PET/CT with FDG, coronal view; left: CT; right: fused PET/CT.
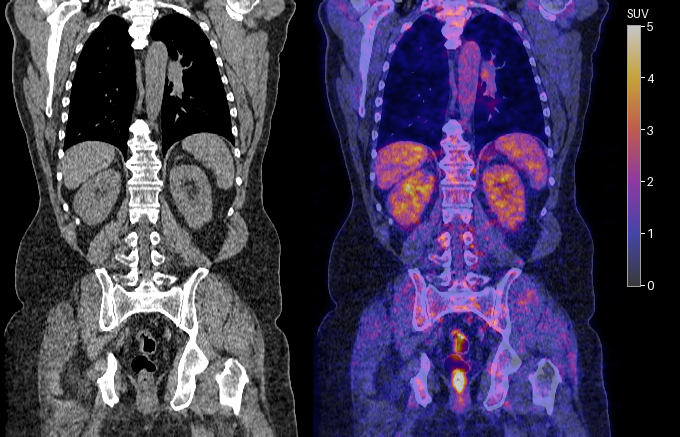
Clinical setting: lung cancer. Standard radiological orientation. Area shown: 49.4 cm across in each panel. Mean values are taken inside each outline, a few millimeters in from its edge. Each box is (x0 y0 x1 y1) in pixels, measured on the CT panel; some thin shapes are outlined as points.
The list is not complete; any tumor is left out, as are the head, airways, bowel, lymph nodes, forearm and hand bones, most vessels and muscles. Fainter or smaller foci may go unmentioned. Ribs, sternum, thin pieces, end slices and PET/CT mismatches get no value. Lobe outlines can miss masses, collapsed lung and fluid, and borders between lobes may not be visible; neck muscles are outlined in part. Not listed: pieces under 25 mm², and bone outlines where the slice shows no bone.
The plane lies in the back part of the trunk.
Left kidney (169 165 212 228): mean SUV 2.7, similar to the liver. Right kidney, (73 169 120 224), mean SUV 2.9, similar to the liver. The liver is at (62 141 114 188), mean SUV 2.6. The lower lobe of the left lung is at (161 86 234 153), mean SUV 0.7, well below the liver. Lower lobe of the right lung (63 64 135 157): mean SUV 0.7, well below the liver. The upper lobe of the left lung is at (151 13 224 95), mean SUV 0.6, well below the liver. The upper lobe of the right lung is at (71 15 133 93), mean SUV 0.7, well below the liver. Spleen (181 133 234 188): mean SUV 2.4, similar to the liver. Aorta, (145 41 167 125), mean SUV 1.8, below the liver. The pulmonary artery is at (168 64 182 91). Right gluteus maximus, (43 302 79 436), mean SUV 1.0. Left gluteus medius (197 274 256 355): mean SUV 1.3. Right gluteus medius (77 272 100 329): mean SUV 1.3. The left gluteus minimus is at (206 343 220 355). Left psoas muscle, (161 197 175 239), mean SUV 1.2. Right psoas muscle at (115 199 126 233). Left iliac bone, acetabulum and ischium (169 266 208 410): mean SUV 1.5. The right iliac bone is at (94 268 114 331), mean SUV 1.9. The right pelvic bone is at (98 353 118 406), mean SUV 1.7. Sacrum, (110 283 182 325), mean SUV 1.7. Right clavicle: (81 0 88 1). Left femur (215 358 246 413): mean SUV 0.8. Left humerus, (226 0 258 14), mean SUV 0.7. The right humerus is at (38 0 56 16), mean SUV 0.7. The left scapula is at (226 4 242 20), mean SUV 1.4. The right scapula is at outline 63,0 80,0 80,5 78,12 69,16 65,21 59,36 50,98 51,112 50,115 47,115 46,99 48,97 49,79 46,64 51,31 47,17, mean SUV 1.5. Vertebrae (parts of 13 levels), (116 0 126 5) and (129 0 153 14) and (129 17 150 33) and (130 30 147 44) and (133 45 143 48) and (133 120 145 128) and (129 128 153 145) and (129 146 157 162) and (127 165 161 183) and (129 188 159 205) and (129 208 157 222) and (150 231 158 243) and (126 233 136 245) and (115 251 137 265) and (151 251 163 263) and (113 272 137 284) and (135 272 175 290), mean SUV 1.9. The right ribs are at (108 2 118 10) and (123 11 129 18) and (87 23 97 31) and (75 45 81 53) and (70 62 74 70) and (65 83 70 89) and (62 98 68 106) and (62 113 67 121) and (59 131 62 140) and (58 150 62 158) and (57 173 60 179) and (63 203 67 209) and (76 219 78 222). Left ribs at (157 2 164 5) and (173 6 189 16) and (154 11 157 16) and (201 23 207 31) and (210 41 215 48) and (216 58 221 67) and (221 75 227 83) and (227 94 232 100) and (230 109 235 117) and (232 128 236 136) and (235 150 239 157) and (236 176 240 185) and (228 208 232 215).
Increased uptake in or close to the left kidney lies at (188 178 191 181); SUV up to 4.2 here. On PET there is increased uptake at (92 184 99 194) and (104 186 114 190), in or next to the right kidney (highest among them: SUV up to 4.7 here).
Further areas of uptake in the abdomen or pelvis: (140 371 151 391), (144 334 150 340) and (143 343 145 350); highest among them: peak above the display maximum of SUV 5.